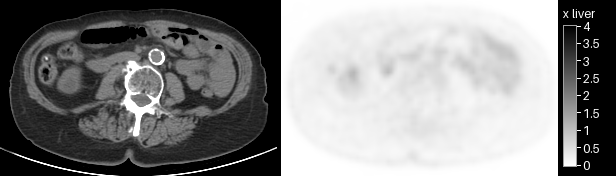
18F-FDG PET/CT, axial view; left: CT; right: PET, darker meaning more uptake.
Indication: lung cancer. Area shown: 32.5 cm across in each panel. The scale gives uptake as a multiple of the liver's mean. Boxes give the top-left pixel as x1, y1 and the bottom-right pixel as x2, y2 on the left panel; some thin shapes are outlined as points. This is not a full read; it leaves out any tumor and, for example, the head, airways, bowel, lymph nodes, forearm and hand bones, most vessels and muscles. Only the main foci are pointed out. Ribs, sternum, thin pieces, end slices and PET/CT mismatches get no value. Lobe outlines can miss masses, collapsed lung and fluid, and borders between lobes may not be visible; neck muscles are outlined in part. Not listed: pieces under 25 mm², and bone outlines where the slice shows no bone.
The slice passes through the abdomen.
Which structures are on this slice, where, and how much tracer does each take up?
[{"structure": "right kidney", "location": "x1=57 y1=67 x2=81 y2=94"}, {"structure": "aorta", "location": "x1=148 y1=49 x2=164 y2=63"}, {"structure": "inferior vena cava", "location": "x1=123 y1=51 x2=138 y2=59"}, {"structure": "left deep back muscles", "location": "x1=142 y1=116 x2=190 y2=145", "uptake": "mean uptake 0.3 times the liver's"}, {"structure": "right deep back muscles", "location": "x1=81 y1=108 x2=132 y2=140", "uptake": "mean uptake 0.3 times the liver's"}, {"structure": "left psoas", "location": "x1=166 y1=74 x2=182 y2=105", "uptake": "mean uptake 0.2 times the liver's"}, {"structure": "right psoas", "location": "x1=97 y1=68 x2=116 y2=98", "uptake": "mean uptake 0.3 times the liver's"}, {"structure": "vertebra", "location": "x1=119 y1=66 x2=169 y2=135", "uptake": "mean uptake 0.5 times the liver's"}]